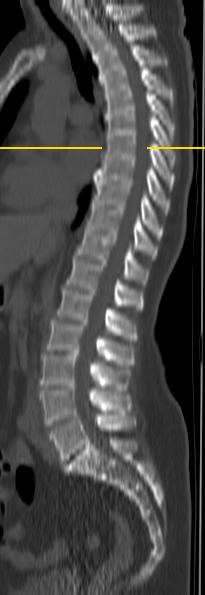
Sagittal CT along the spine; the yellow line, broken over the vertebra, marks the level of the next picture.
The slice is at T7.
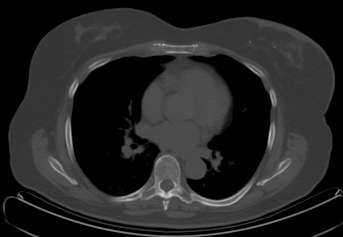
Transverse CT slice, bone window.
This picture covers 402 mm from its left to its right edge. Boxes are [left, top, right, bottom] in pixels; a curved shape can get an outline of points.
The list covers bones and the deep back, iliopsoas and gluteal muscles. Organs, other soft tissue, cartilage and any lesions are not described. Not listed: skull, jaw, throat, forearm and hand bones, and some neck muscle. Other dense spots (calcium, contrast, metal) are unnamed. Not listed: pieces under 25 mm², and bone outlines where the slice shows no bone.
[{"structure": "part of T6", "location": "[162, 200, 168, 209]"}, {"structure": "T7 vertebra", "location": "[140, 155, 192, 202]"}, {"structure": "left 4th rib", "location": "[246, 64, 263, 77]"}, {"structure": "left 5th rib", "location": "[270, 90, 275, 106]"}, {"structure": "left 6th rib", "location": "[267, 123, 275, 150]"}, {"structure": "left 7th rib", "location": "outline 253,180 251,186 239,199 221,206 194,200 187,191 189,189 205,199 223,200 238,193"}, {"structure": "right 4th rib", "location": "[88, 59, 108, 70]"}, {"structure": "right 5th rib", "location": "[69, 80, 77, 97]"}, {"structure": "right 6th rib", "location": "[65, 119, 73, 161]"}, {"structure": "right 7th rib", "location": "outline 151,178 152,182 150,186 140,197 127,201 115,201 111,199 127,196 136,192"}, {"structure": "sternum", "location": "[161, 44, 194, 53]"}, {"structure": "left scapula", "location": "[257, 159, 290, 185]"}, {"structure": "right scapula", "location": "[48, 157, 76, 184]"}, {"structure": "left deep back muscles", "location": "[170, 199, 197, 213]"}, {"structure": "right deep back muscles", "location": "[133, 198, 160, 210]"}]